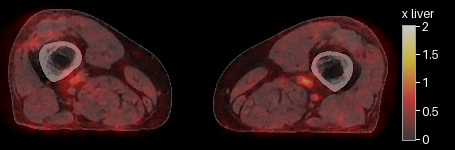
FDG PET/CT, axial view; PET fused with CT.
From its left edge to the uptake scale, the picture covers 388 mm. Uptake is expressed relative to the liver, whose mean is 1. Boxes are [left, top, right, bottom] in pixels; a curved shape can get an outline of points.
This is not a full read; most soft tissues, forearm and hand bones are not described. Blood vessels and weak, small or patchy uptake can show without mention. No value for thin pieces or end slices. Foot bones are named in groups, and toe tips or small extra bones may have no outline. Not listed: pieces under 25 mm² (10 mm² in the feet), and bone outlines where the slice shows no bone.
Thighs.
[{"structure": "left femur", "location": "[312, 51, 352, 90]", "uptake": "mean uptake 0.1 times the liver's"}, {"structure": "right femur", "location": "[39, 40, 81, 81]", "uptake": "mean uptake 0.1 times the liver's"}]